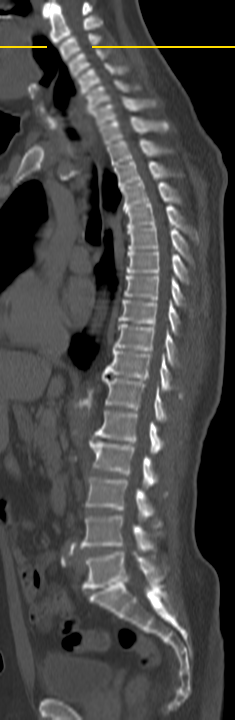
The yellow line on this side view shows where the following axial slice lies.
The line runs through the body of C3.
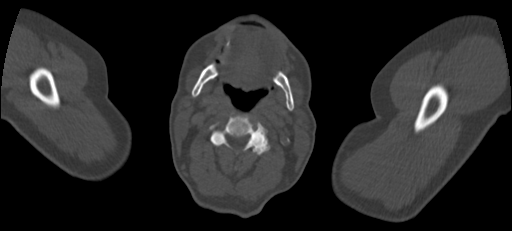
Axial CT, bone window.
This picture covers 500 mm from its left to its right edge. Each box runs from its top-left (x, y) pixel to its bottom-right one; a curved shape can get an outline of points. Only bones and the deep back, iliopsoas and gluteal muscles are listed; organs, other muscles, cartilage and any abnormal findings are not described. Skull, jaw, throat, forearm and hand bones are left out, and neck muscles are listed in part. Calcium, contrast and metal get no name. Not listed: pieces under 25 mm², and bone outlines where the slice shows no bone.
[{"structure": "C3", "location": "(211, 115) to (270, 154)"}, {"structure": "left humerus", "location": "(414, 83) to (448, 132)"}, {"structure": "right humerus", "location": "(29, 66) to (59, 108)"}]